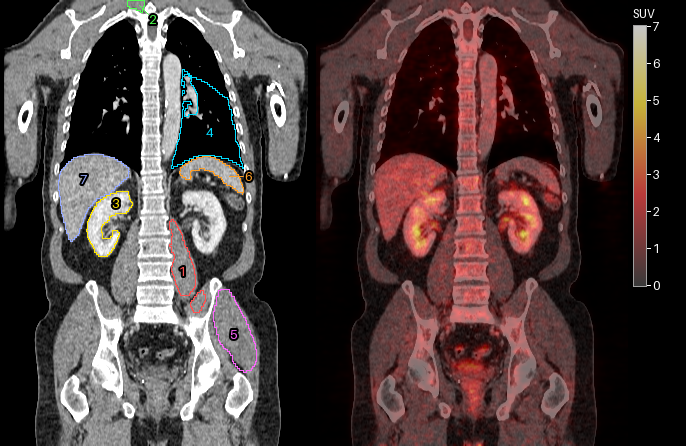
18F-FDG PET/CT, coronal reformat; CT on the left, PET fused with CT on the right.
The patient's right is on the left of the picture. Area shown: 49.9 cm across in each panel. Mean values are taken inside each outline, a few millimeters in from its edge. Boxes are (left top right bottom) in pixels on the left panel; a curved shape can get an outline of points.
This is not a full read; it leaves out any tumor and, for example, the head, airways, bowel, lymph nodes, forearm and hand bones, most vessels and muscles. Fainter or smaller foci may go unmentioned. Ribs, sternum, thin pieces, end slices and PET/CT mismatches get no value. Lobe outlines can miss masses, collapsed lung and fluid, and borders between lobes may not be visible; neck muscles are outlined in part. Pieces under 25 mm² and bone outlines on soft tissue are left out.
The plane lies in the back part of the trunk.
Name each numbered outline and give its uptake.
1: left iliopsoas, SUVmean 0.8
2: right deep back muscles, SUVmean 0.8
3: right kidney, SUVmean 2.7, above the liver
4: left lower lobe, SUVmean 0.3, well below the liver
5: left gluteus medius, SUVmean 0.6
6: spleen, SUVmean 1.1, below the liver
7: liver, SUVmean 1.9
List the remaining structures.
Left adrenal gland: (177 178 184 183)
Right adrenal gland: (129 172 131 179)
Left kidney: (182 191 226 254); SUVmean 2.7, above the liver
Right lower lobe: (60 66 140 171); SUVmean 0.5, well below the liver
Right middle lobe: (72 94 102 113)
Left upper lobe: (166 19 228 98); SUVmean 0.5, well below the liver
Right upper lobe: (77 21 140 93); SUVmean 0.6, well below the liver
Aorta: (161 54 180 156); SUVmean 1.4, below the liver
Pulmonary artery: (190 88 194 96)
Left deep back muscles: (153 0 172 10); SUVmean 0.7
Right gluteus medius: (55 289 92 381); SUVmean 0.7
Left gluteus minimus: outline 212,335 217,341 217,344 224,350 231,364 229,370 225,370 223,366 218,352 216,351 216,347 214,346; SUVmean 0.8
Right gluteus minimus: outline 94,326 98,328 99,334 97,348 86,372 77,376 77,371 80,370 85,354 91,344; SUVmean 1.0
Right psoas: (112 223 137 301); SUVmean 1.1
Right iliopsoas: (99 289 118 316); SUVmean 0.9
Left ilium, acetabulum and ischium: outline 212,277 217,277 220,286 213,300 206,327 210,344 217,356 218,368 212,373 212,385 196,399 192,417 190,419 182,419 180,407 191,398 192,365 195,355 195,347 188,333 188,326 192,317 201,317 209,306 209,283; SUVmean 1.1
Right ilium and acetabulum: (85 281 121 398); SUVmean 1.1
Right inferior pubic (ischiopubic) ramus and ischium: (122 403 133 417); SUVmean 1.1
Sacrum: (132 305 187 331); SUVmean 1.8
Left femur: (225 373 252 417) and (206 367 218 379); SUVmean 0.4
Right femur: (60 377 87 423) and (92 364 109 383); SUVmean 0.4
Left humerus: (270 92 285 126); SUVmean 0.3
Right humerus: (18 101 32 132); SUVmean 0.4
Left scapula: outline 196,9 213,22 229,22 232,20 233,11 240,11 240,16 232,28 232,35 236,46 243,51 242,57 234,57 232,39 226,28 223,25 212,23 201,16 197,16; SUVmean 0.7
Right scapula: outline 101,7 104,7 103,9 103,12 102,12 101,14 99,14 98,16 96,16 95,18 91,18 90,20 88,20 87,21 83,21 82,23 80,23 78,27 76,28 74,33 72,34 72,36 70,39 70,44 69,45 69,57 68,59 63,59 63,58 61,57 61,54 60,52 62,50 62,49 66,49 67,48 68,46 68,43 69,42 69,37 71,35 71,32 73,31 73,24 70,20 69,17 67,16 66,14 66,9 72,9 73,11 73,14 77,21 86,21 87,19 89,19 90,17 92,17 93,15 95,15 96,13 97,13 98,11 100,10; SUVmean 0.8
Vertebrae (parts of 17 levels): (145 2 154 12) and (127 7 172 23) and (141 22 146 40) and (157 22 161 40) and (141 41 160 57) and (141 58 159 72) and (141 73 158 87) and (141 90 158 104) and (141 107 158 119) and (141 122 159 138) and (141 139 159 155) and (141 157 161 173) and (141 176 162 192) and (141 195 165 213) and (138 214 168 237) and (138 238 170 256) and (138 262 170 280) and (136 285 172 303); SUVmean 1.9
Right ribs: outline 122,11 125,11 126,13 127,11 128,16 124,16 121,20 115,21 100,31 105,22 109,21 113,17 116,17 and (135 24 140 31) and (138 37 142 46) and (82 51 90 61) and (73 75 79 85) and (68 90 75 100) and (65 107 71 115) and (63 122 68 132) and (62 141 65 149) and (54 163 58 173) and (53 191 57 200)
Left ribs: outline 173,9 178,9 186,17 192,17 195,19 203,28 203,31 197,29 191,21 186,20 182,16 176,16 173,14 and (163 24 167 31) and (161 37 165 46) and (214 51 220 61) and (224 75 229 85) and (229 92 234 102) and (232 107 238 117) and (235 124 241 134) and (239 141 243 151) and (244 165 248 175) and (247 193 250 201) and (243 223 246 229)
Increased uptake in or close to the left kidney lies at (205 230 210 237), (207 197 212 203) and (210 216 215 218); brightest of these: peak SUV 5.4 in this picture. Increased uptake in or close to the right kidney lies at (97 225 103 237), (101 240 107 246) and (115 199 118 200); highest among them: peak SUV 5.0 in this picture.